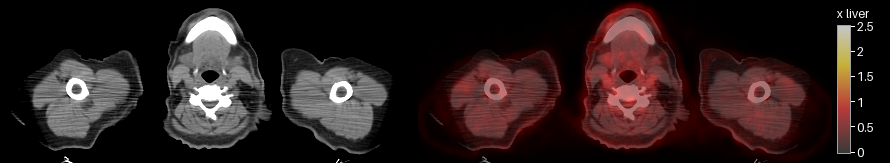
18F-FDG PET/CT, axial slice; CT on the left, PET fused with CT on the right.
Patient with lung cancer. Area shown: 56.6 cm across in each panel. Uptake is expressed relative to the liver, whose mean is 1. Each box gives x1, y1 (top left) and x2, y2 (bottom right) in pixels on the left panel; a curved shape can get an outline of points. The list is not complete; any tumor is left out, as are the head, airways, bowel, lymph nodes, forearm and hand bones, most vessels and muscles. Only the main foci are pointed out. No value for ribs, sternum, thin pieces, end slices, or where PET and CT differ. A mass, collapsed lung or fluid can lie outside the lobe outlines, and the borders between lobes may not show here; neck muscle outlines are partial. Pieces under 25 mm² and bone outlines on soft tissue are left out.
Level of the middle cervical spine.
[{"structure": "left humerus", "location": "x1=330 y1=81 x2=352 y2=102", "uptake": "mean uptake 0.4 times the liver's"}, {"structure": "right humerus", "location": "x1=66 y1=78 x2=87 y2=99", "uptake": "mean uptake 0.5 times the liver's"}, {"structure": "cervical vertebra", "location": "x1=190 y1=86 x2=232 y2=119"}]